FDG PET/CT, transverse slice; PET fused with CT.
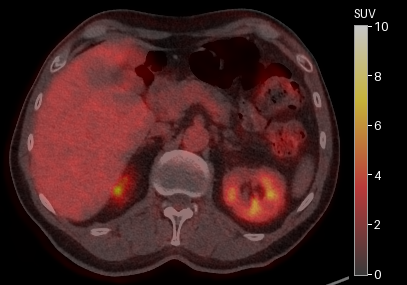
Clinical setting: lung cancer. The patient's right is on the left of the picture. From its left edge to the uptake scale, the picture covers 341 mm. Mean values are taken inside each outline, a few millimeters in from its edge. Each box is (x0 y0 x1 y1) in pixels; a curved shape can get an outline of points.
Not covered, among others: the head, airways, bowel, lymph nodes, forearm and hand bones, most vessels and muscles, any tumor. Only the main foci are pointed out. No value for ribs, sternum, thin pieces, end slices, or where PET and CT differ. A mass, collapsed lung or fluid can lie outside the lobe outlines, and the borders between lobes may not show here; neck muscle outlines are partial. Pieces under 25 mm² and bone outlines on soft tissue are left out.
Abdominal level.
The left adrenal is at (225 142 235 148). Right adrenal at (142 136 152 145). Gallbladder (112 66 141 91) and (124 45 144 61): mean SUV 2.1, below the liver. Left kidney (222 166 285 221): mean SUV 3.6, above the liver. Liver (33 35 154 219): mean SUV 2.5. The pancreas is at (159 80 231 122) and (225 131 232 136), mean SUV 1.6, below the liver. Spleen: (293 157 312 196). Aorta (182 125 209 150): mean SUV 2.2, similar to the liver. IVC: (150 123 169 135). The left paraspinal muscles are at (183 217 246 256), mean SUV 0.7. Right paraspinal muscles (86 217 170 256): mean SUV 0.7. Vertebrae (parts of two levels), (163 151 205 168) and (157 188 172 194) and (164 208 191 245), mean SUV 0.8. Right ribs: (50 57 63 71) and (35 94 41 109) and (27 135 32 150) and (40 195 53 212) and (91 229 108 234). The left ribs are at (298 56 312 71) and (314 93 320 106) and (321 133 325 147) and (298 194 312 210) and (244 234 262 239).
Increased uptake in or close to the left kidney lies at (228 188 235 201), (246 197 261 216) and (262 177 278 200); brightest of these: SUV up to 6.4 here.
There is increased uptake at (112 177 127 196) (SUV up to 7.2 here).